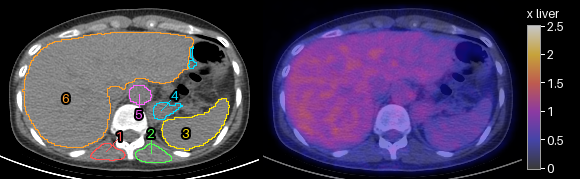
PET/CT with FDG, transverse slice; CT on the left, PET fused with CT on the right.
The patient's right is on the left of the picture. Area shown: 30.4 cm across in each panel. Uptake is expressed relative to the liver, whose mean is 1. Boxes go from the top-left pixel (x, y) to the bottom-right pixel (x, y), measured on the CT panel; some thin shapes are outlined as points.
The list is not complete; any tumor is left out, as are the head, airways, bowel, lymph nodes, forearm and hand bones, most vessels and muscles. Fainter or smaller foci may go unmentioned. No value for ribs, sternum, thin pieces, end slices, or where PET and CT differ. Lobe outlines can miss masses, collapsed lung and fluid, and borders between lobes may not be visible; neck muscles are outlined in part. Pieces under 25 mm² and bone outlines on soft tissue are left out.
The slice passes through the abdomen.
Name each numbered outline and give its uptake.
1: right paraspinal muscles, about 0.4 x liver
2: left paraspinal muscles, about 0.4 x liver
3: spleen, about 0.7 x liver
4: stomach with its contents
5: aorta, about 0.9 x liver
6: liver, here 1.0 times the whole liver's mean
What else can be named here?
IVC: (108, 87) to (123, 98)
Vertebrae (parts of two levels): (112, 105) to (146, 145) and (118, 142) to (142, 158)
Right ribs: (59, 30) to (76, 37) and (29, 45) to (39, 54) and (19, 66) to (25, 76) and (17, 92) to (20, 109) and (30, 129) to (43, 145) and (69, 151) to (83, 156)
Left ribs: (189, 26) to (199, 33) and (217, 37) to (228, 46) and (233, 62) to (238, 73) and (236, 89) to (240, 104) and (214, 127) to (227, 144) and (173, 151) to (189, 156)